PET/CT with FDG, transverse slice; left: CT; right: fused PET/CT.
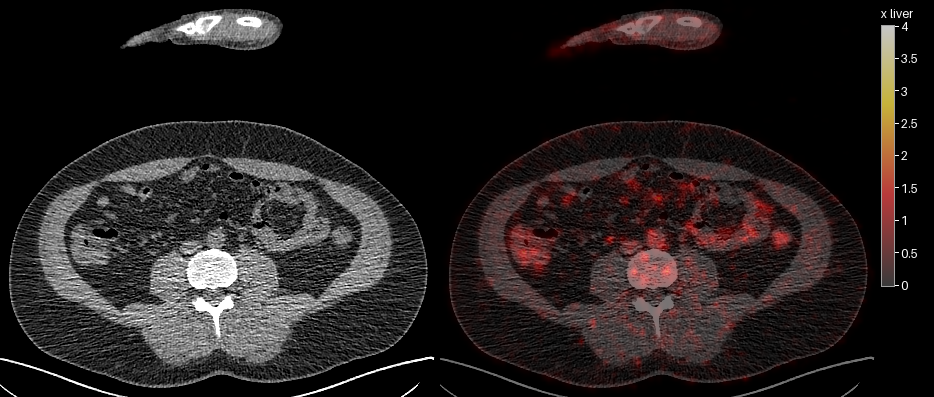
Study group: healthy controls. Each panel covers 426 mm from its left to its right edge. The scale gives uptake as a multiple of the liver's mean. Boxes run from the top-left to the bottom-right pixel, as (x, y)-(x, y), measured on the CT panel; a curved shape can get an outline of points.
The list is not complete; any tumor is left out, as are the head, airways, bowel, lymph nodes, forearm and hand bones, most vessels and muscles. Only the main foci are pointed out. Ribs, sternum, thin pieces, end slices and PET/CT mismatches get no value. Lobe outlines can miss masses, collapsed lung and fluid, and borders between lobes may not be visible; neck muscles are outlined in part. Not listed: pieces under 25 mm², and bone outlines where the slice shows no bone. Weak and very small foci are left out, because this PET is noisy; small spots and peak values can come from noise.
The slice passes through the abdomen.
Aorta, (206, 229)-(225, 247), about 0.9 x liver. The IVC is at (180, 240)-(201, 253). The left paraspinal muscles are at (224, 309)-(284, 358), about 0.2 x liver. Right paraspinal muscles (147, 313)-(213, 361): about 0.2 x liver. The left psoas muscle is at (237, 249)-(276, 297), about 0.3 x liver. The right psoas muscle is at (151, 253)-(186, 298), about 0.2 x liver. The vertebra is at (187, 249)-(236, 288) and outline (227, 296) (232, 306) (222, 309) (218, 315) (217, 332) (211, 313) (199, 311) (194, 304) (201, 298) (211, 307) (216, 307), about 0.7 x liver.